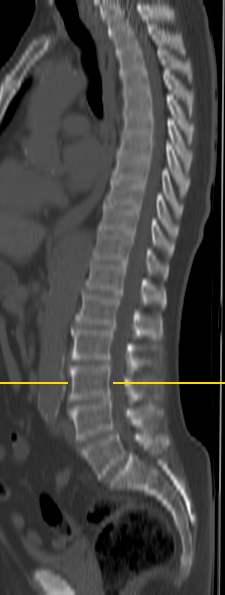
Sagittal CT along the spine; the yellow line, broken over the vertebra, marks the level of the next picture.
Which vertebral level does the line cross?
The line crosses the L3 vertebral body.
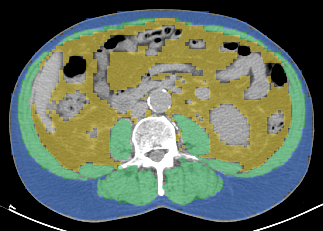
Transverse CT slice, soft-tissue window, with three tissues tinted.
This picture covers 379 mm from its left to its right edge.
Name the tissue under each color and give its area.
Yellow: visceral fat, 227 cm²
Blue: subcutaneous fat, 162 cm²
Green: skeletal muscle, 144 cm²